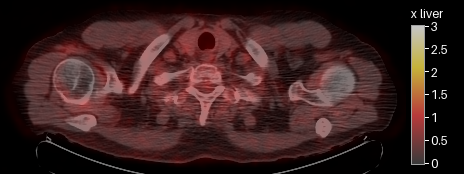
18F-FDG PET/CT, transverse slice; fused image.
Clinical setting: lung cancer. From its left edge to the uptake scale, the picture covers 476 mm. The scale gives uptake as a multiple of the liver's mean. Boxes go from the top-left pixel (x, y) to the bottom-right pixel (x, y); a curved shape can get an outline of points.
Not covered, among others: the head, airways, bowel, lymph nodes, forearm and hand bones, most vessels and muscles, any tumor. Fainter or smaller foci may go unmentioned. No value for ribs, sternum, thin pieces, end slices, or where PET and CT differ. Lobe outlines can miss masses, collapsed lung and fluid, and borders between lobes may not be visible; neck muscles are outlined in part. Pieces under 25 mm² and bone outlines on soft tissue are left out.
Lower neck and top of the chest.
[{"structure": "left lobe of the thyroid", "location": "(218, 32) to (230, 54)"}, {"structure": "right lobe of the thyroid", "location": "(180, 33) to (197, 55)"}, {"structure": "left paraspinal muscles", "location": "(211, 100) to (235, 125)", "uptake": "about 0.5 x liver"}, {"structure": "right paraspinal muscles", "location": "(175, 97) to (199, 121)", "uptake": "about 0.4 x liver"}, {"structure": "left clavicle", "location": "(247, 40) to (268, 68)"}, {"structure": "right clavicle", "location": "outline (164, 34) (168, 36) (167, 41) (148, 65) (135, 90) (131, 93) (124, 92) (133, 83) (139, 60) (145, 50)"}, {"structure": "left humerus", "location": "(319, 65) to (355, 103)", "uptake": "about 0.1 x liver"}, {"structure": "right humerus", "location": "(53, 59) to (94, 105)", "uptake": "about 0.2 x liver"}, {"structure": "left scapula", "location": "(289, 81) to (334, 106) and (316, 118) to (332, 136)", "uptake": "about 0.3 x liver"}, {"structure": "right scapula", "location": "(90, 69) to (123, 101) and (68, 113) to (95, 129)", "uptake": "about 0.4 x liver"}, {"structure": "vertebrae (parts of two levels)", "location": "(190, 64) to (220, 83) and outline (219, 86) (223, 89) (209, 105) (204, 124) (200, 124) (201, 103) (186, 88) (192, 87) (203, 94) (209, 94) and (223, 89) to (237, 102) and (174, 92) to (184, 104)", "uptake": "about 0.6 x liver"}, {"structure": "right ribs", "location": "(154, 68) to (191, 84) and (165, 95) to (175, 101)"}, {"structure": "left ribs", "location": "(241, 74) to (260, 85) and (237, 91) to (254, 100)"}]